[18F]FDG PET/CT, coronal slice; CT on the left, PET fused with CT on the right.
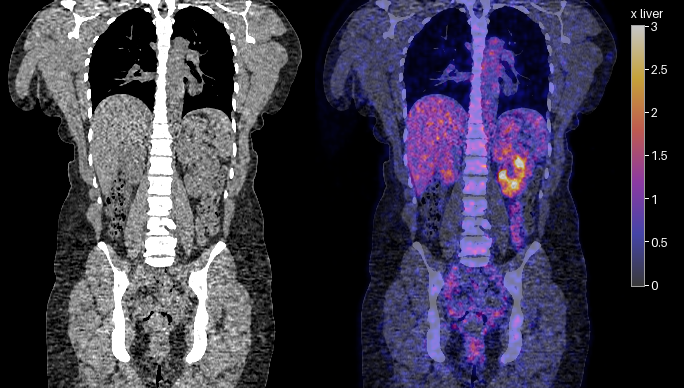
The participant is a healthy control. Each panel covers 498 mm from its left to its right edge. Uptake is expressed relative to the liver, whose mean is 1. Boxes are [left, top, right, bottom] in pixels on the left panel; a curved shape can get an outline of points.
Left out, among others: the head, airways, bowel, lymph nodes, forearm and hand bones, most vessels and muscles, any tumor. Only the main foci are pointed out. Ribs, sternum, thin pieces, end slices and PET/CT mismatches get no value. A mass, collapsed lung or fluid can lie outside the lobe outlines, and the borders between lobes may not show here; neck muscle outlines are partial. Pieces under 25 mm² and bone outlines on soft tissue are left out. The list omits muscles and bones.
The plane lies in the middle of the trunk.
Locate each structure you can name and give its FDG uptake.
Left kidney [177, 139, 218, 197]: mean uptake 1.8 times the liver's. The right kidney is at [118, 139, 144, 183]. Liver, [92, 95, 149, 194] and [200, 110, 218, 116], here 1.1 times the whole liver's mean. Left lower lobe, [182, 64, 234, 118], mean uptake 0.3 times the liver's. Right lower lobe, [88, 51, 155, 110], mean uptake 0.3 times the liver's. Left upper lobe, [172, 7, 234, 68], mean uptake 0.2 times the liver's. Right upper lobe [89, 10, 155, 66]: mean uptake 0.2 times the liver's. Spleen [197, 117, 231, 157]: mean uptake 0.8 times the liver's. Stomach [183, 117, 206, 137]: mean uptake 1.2 times the liver's. The aorta is at [168, 40, 187, 132], mean uptake 0.8 times the liver's. Left iliac vein at [173, 262, 182, 273]. Pulmonary artery: [189, 53, 193, 55] and [194, 57, 197, 60].
On PET there is increased uptake at [183, 155, 210, 195], in or next to the left kidney (peak over 3 x liver, where the scale ends).